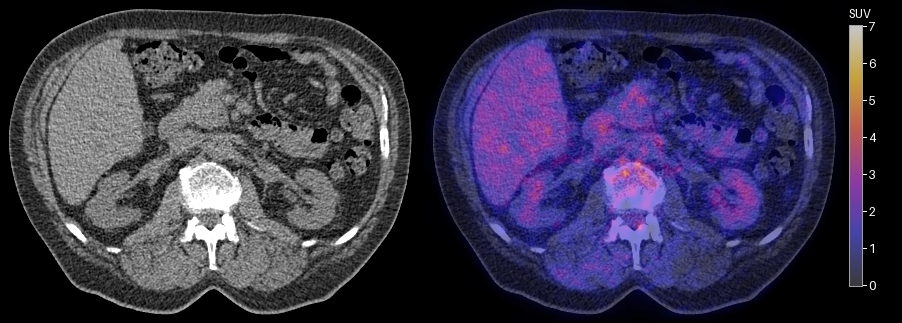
PET/CT with FDG, axial view; CT on the left, PET fused with CT on the right.
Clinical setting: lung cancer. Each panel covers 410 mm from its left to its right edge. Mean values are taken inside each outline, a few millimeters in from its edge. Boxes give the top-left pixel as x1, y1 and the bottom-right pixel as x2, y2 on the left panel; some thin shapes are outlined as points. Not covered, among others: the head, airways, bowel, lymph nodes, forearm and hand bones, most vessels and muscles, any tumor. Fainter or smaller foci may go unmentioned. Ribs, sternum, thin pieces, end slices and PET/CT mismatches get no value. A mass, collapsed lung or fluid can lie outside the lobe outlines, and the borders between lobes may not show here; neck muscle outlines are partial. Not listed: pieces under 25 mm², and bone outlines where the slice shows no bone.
Abdomen.
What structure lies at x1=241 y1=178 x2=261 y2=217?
Left psoas muscle, mean SUV 1.0.
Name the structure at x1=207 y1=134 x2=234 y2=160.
Aorta, mean SUV 1.9.
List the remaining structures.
Right ribs: x1=67 y1=224 x2=84 y2=240 and x1=107 y1=247 x2=120 y2=252
Vertebrae (parts of two levels): x1=181 y1=162 x2=240 y2=210 and x1=222 y1=213 x2=238 y2=241 and x1=181 y1=218 x2=197 y2=241 and x1=195 y1=225 x2=224 y2=269; mean SUV 2.6
Left paraspinal muscles: x1=219 y1=230 x2=298 y2=287; mean SUV 0.9
Left kidney: x1=287 y1=168 x2=337 y2=229; mean SUV 2.2
Liver: x1=48 y1=39 x2=143 y2=204; mean SUV 2.3
Right psoas muscle: x1=155 y1=182 x2=177 y2=224; mean SUV 0.8
Right kidney: x1=85 y1=171 x2=140 y2=227; mean SUV 2.0
Right paraspinal muscles: x1=125 y1=239 x2=204 y2=286; mean SUV 1.4
Left ribs: x1=384 y1=107 x2=386 y2=121 and x1=381 y1=124 x2=388 y2=157 and x1=336 y1=227 x2=357 y2=243 and x1=304 y1=239 x2=315 y2=244
IVC: x1=168 y1=128 x2=201 y2=152; mean SUV 2.0
Pancreas: x1=179 y1=79 x2=227 y2=127; mean SUV 2.1